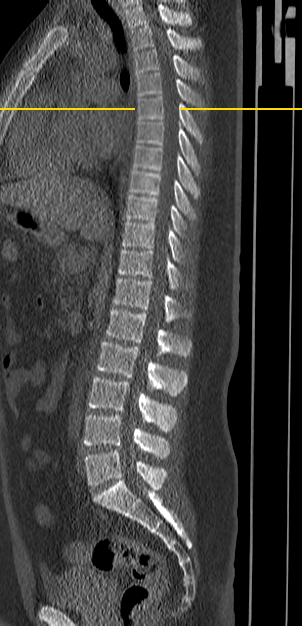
Sagittal CT along the spine; the yellow line, broken over the vertebra, marks the level of the next picture.
Level: T5.
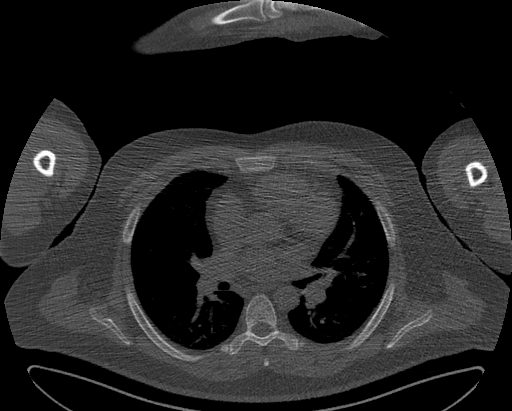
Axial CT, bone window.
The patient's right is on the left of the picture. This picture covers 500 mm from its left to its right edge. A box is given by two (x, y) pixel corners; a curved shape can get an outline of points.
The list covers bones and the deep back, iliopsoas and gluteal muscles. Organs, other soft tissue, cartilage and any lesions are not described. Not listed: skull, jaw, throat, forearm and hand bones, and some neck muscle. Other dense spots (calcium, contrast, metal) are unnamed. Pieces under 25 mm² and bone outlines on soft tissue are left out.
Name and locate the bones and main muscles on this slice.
The part of T4 is at (264, 358)-(268, 365). T5 vertebra: outline (257, 295) (268, 298) (273, 306) (277, 330) (293, 335) (297, 348) (289, 348) (282, 339) (274, 337) (263, 345) (251, 339) (244, 340) (236, 353) (229, 353) (234, 338) (248, 328) (246, 308). Left 4th rib at (377, 206)-(394, 245). The left 5th rib is at outline (391, 286) (393, 286) (393, 293) (391, 294) (390, 302) (388, 303) (387, 310) (384, 312) (384, 314) (383, 314) (382, 315) (382, 317) (380, 318) (379, 322) (376, 324) (376, 327) (371, 331) (371, 333) (369, 334) (365, 339) (363, 339) (362, 340) (362, 342) (360, 342) (359, 344) (357, 345) (355, 345) (354, 347) (352, 347) (351, 348) (345, 348) (348, 348) (349, 346) (351, 345) (352, 341) (353, 341) (355, 338) (356, 338) (358, 335) (363, 331) (363, 329) (366, 327) (366, 324) (367, 324) (369, 321) (371, 320) (371, 318) (374, 316) (375, 312) (377, 311) (378, 306) (380, 305) (381, 301) (382, 301) (383, 300) (383, 298) (385, 297) (386, 292) (389, 290) (389, 288) (390, 288). Right 4th rib: (123, 209)-(139, 243). Right 5th rib: outline (127, 294) (131, 294) (154, 331) (172, 348) (184, 355) (202, 356) (196, 360) (181, 359) (158, 347) (141, 328) and (220, 344)-(228, 352). Sternum at (235, 155)-(275, 171). The left humerus is at (465, 161)-(487, 187). Right humerus at (33, 149)-(56, 177). The left scapula is at outline (429, 310) (431, 317) (425, 323) (411, 328) (392, 346) (387, 347) (402, 327). Right scapula at outline (91, 309) (99, 316) (111, 319) (129, 343) (122, 341) (110, 328) (94, 319) (90, 312). Left deep back muscles: (269, 343)-(307, 368). Right deep back muscles: (223, 343)-(260, 370).